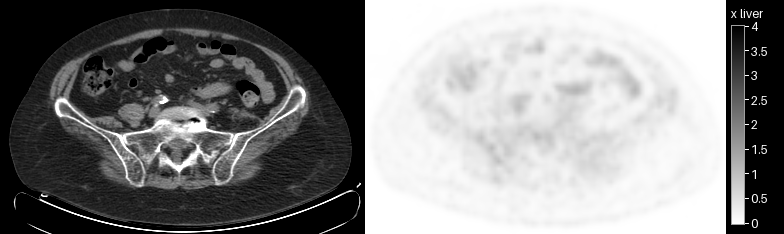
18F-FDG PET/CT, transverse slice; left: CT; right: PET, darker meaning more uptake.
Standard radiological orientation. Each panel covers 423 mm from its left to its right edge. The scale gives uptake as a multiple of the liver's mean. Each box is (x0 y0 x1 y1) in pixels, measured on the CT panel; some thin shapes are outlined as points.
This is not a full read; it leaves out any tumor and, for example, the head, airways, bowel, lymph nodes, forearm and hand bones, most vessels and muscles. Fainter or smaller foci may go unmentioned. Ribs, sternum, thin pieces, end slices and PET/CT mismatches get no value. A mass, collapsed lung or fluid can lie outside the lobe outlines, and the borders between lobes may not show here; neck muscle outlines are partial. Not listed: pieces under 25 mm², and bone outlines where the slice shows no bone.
The slice passes through the pelvis.
Anatomy and uptake:
- Left iliac artery: (206 103 219 112)
- Right iliac artery: (152 95 167 105)
- Left iliac vein: (189 102 210 116)
- Right common iliac vein: (148 106 158 117)
- Left paraspinal muscles: (184 169 210 187); about 0.3 x liver
- Right paraspinal muscles: (147 169 174 187); about 0.3 x liver
- Left gluteus maximus: (236 165 258 179)
- Right gluteus maximus: (100 162 123 182)
- Left gluteus medius: outline 297,111 301,112 301,117 293,133 256,160 240,165 244,152 255,139; about 0.3 x liver
- Right gluteus medius: outline 64,119 91,131 103,140 119,159 120,166 115,166 89,144 66,131 61,125; about 0.4 x liver
- Left iliopsoas muscle: outline 281,101 283,101 282,105 277,112 260,125 256,125 259,120 255,117 248,115 241,119 234,119 229,114 229,111 234,109 262,118
- Right psoas muscle: (120 104 143 123); about 0.5 x liver
- Right iliopsoas muscle: (94 117 120 129)
- Left iliac bone: outline 298,86 305,94 303,104 253,136 236,160 231,177 224,183 216,184 213,166 230,147 235,134 254,130 267,123 283,107 291,91; about 0.6 x liver
- Right iliac bone: outline 58,98 64,98 97,127 122,136 126,148 142,164 144,177 141,186 126,178 122,161 105,137 74,119 57,114 55,102; about 0.6 x liver
- Sacrum: (123 119 232 171); about 0.6 x liver
- Vertebra: (174 108 193 116)